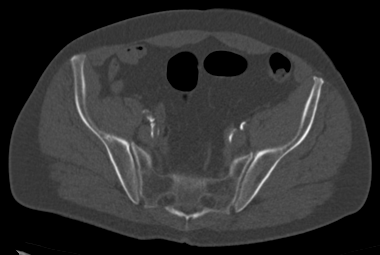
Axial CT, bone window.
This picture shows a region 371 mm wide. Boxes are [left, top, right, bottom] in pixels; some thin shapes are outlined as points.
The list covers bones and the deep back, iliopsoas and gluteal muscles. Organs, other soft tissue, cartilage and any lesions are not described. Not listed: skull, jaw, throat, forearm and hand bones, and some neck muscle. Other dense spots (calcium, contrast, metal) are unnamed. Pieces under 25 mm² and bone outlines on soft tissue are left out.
Pelvic level.
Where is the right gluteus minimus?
Outline 65,73 71,74 75,110 81,123 94,138 79,129 70,120 65,109 62,92.
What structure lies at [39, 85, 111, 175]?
Right gluteus medius.
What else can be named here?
Left gluteus medius: outline 335,101 342,102 348,121 348,144 342,160 323,177 264,193 267,182 279,170 315,146 326,130 330,108
Left iliopsoas: [249, 81, 312, 147]
Sacrum: [132, 147, 249, 220]
Left ilium: outline 315,76 322,77 323,83 308,133 302,143 281,157 254,197 236,212 239,188 252,161 250,156 258,150 280,145 295,133 312,95
Left deep back muscles: [199, 214, 221, 226]
Right deep back muscles: [149, 207, 180, 226]
Right ilium: outline 75,54 84,54 86,104 92,118 131,145 129,150 137,176 138,200 135,203 122,187 105,145 85,126 76,109 75,77 70,61
Left gluteus maximus: [238, 184, 331, 227]
Right iliopsoas: [87, 74, 140, 135]
Left gluteus minimus: outline 324,88 331,93 332,101 322,130 303,155 287,160 287,154 302,144 310,132 319,94
Right gluteus maximus: [50, 164, 138, 218]